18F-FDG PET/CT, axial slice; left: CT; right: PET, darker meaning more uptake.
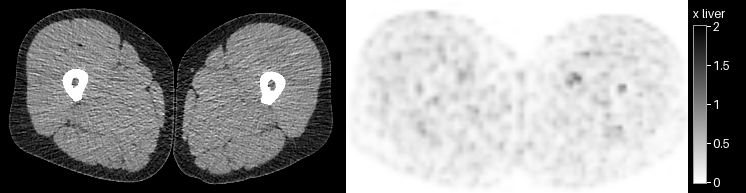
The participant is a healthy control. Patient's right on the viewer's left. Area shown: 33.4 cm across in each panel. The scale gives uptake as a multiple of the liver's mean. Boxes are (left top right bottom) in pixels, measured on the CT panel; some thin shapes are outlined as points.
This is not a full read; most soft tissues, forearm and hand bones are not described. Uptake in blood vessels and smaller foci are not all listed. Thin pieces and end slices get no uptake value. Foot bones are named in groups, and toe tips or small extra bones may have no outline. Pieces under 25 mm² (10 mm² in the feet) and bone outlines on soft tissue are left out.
Thigh level.
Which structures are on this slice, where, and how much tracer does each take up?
| Structure | Location | Uptake |
|---|---|---|
| left femur | (259 71 285 104) | mean uptake 0.3 times the liver's |
| right femur | (62 68 88 100) | mean uptake 0.2 times the liver's |